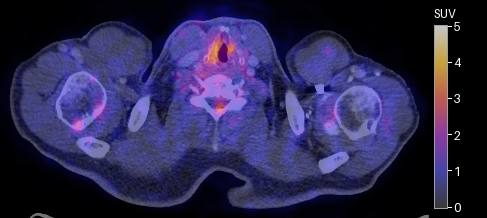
FDG PET/CT, axial view; PET fused with CT.
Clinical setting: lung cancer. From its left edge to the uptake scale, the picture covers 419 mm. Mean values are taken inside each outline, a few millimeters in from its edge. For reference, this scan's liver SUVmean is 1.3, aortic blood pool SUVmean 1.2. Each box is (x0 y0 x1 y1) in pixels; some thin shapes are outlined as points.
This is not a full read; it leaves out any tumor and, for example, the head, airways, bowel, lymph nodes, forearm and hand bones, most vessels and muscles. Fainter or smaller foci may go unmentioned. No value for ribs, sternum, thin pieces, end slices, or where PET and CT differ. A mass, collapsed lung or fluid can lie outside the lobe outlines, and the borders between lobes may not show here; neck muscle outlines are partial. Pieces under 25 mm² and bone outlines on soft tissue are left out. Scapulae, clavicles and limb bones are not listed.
Lower neck.
[{"structure": "left deep back muscles (part)", "location": "(222 113 248 145)", "uptake": "SUVmean about 1.0"}, {"structure": "right deep back muscles (part)", "location": "(181 110 208 140)", "uptake": "SUVmean about 0.7"}, {"structure": "cervical vertebrae (parts of two levels)", "location": "(190 75 244 117) and (190 86 198 93) and (230 98 245 105)", "uptake": "SUVmean about 1.5"}]
Focal uptake in the lower neck, near the midline, in front of the spine, at (207 39 221 63): peak SUV 3.8 in this picture. There is a focus of increased uptake in the lower neck, left of the midline, in front of the spine (peak SUV 3.3 in this picture), at (226 44 234 53). Focal uptake in the lower neck, near the midline, next to the spine, at (217 103 223 110): peak SUV 3.3 in this picture. At the edge of a vertebra, degenerative change or muscle can take up FDG; infection, inflammation or a tumor can look the same.